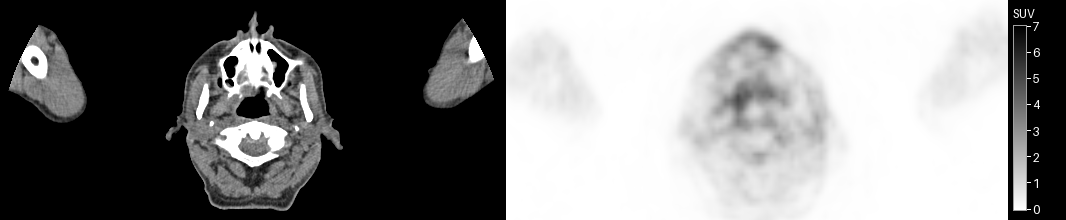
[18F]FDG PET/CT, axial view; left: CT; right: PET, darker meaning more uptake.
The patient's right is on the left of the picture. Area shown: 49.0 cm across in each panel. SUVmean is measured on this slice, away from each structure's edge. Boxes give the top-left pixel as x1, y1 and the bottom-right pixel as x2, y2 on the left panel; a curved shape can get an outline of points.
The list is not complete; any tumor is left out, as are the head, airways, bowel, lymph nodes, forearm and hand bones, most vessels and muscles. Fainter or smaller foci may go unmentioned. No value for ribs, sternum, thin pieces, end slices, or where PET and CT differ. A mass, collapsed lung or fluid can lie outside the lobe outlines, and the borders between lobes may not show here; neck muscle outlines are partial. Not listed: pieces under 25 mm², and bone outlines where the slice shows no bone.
Level of the upper cervical spine.
| Structure | Location | Uptake |
|---|---|---|
| left humerus | x1=468 y1=40 x2=482 y2=62 | - |
| right humerus | x1=23 y1=46 x2=47 y2=79 | mean SUV 0.7 |
| cervical vertebrae (parts of two levels) | x1=215 y1=122 x2=286 y2=165 and x1=251 y1=128 x2=259 y2=138 | mean SUV 1.7 |
An area of increased uptake lies at the level of the upper neck, near the midline, next to the spine, covering x1=211 y1=73 x2=279 y2=127; SUV up to 5.0 here. Focal uptake at the level of the upper neck, over 4 cm in front of the spine, near the midline, at x1=223 y1=34 x2=273 y2=58: SUV up to 4.1 here.